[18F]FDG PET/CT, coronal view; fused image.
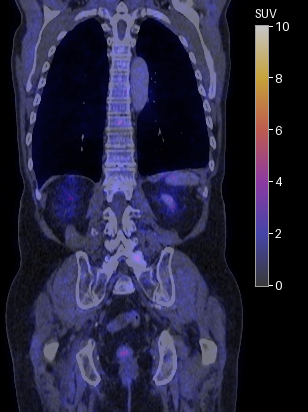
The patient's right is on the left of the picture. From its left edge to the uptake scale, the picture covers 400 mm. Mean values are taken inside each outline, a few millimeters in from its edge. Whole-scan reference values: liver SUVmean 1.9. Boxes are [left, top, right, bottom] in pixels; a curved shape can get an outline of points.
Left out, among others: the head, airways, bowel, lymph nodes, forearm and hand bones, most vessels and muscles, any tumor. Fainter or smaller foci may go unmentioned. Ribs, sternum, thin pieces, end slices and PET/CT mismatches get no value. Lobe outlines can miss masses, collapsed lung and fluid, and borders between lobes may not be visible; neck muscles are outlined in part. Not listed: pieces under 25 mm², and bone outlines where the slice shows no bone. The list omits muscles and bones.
The plane lies in the back part of the trunk.
Left kidney at [162, 195, 172, 205]. Left lower lobe [138, 58, 207, 175]: SUVmean 0.3, well below the liver. Right lower lobe, [32, 75, 107, 184], SUVmean 0.4, well below the liver. The left upper lobe is at [136, 19, 189, 65], SUVmean 0.3, well below the liver. The right upper lobe is at [43, 19, 107, 91], SUVmean 0.4, well below the liver. Spleen [166, 172, 198, 184]: SUVmean 1.5, below the liver. Aorta [131, 58, 148, 111]: SUVmean 1.5, below the liver.